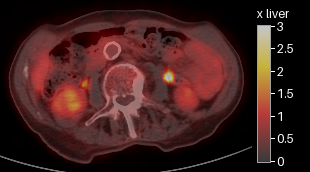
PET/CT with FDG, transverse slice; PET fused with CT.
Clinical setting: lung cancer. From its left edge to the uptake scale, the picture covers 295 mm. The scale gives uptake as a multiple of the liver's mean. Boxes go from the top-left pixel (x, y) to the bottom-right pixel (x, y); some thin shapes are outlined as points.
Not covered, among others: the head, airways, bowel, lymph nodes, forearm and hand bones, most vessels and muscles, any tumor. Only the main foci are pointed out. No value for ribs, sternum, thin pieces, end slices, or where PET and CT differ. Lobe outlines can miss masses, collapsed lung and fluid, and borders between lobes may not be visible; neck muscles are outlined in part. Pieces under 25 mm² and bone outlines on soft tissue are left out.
Abdominal level.
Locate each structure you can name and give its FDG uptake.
Left kidney, (174, 87) to (197, 108), mean uptake 1.1 times the liver's. Right kidney (52, 87) to (85, 116): mean uptake 1.4 times the liver's. Liver, (32, 57) to (48, 88), mean uptake on this slice 1.0 times the whole liver's mean. The aorta is at (104, 41) to (121, 57), mean uptake 0.6 times the liver's. Inferior vena cava at (93, 54) to (105, 68). Left deep back muscles (137, 112) to (181, 140): mean uptake 0.3 times the liver's. The right deep back muscles are at (76, 121) to (126, 145), mean uptake 0.3 times the liver's. The left psoas is at (152, 69) to (166, 100), mean uptake 0.2 times the liver's. Right psoas: (88, 77) to (102, 106). Vertebrae (parts of two levels) outline (119, 64) (135, 67) (142, 78) (140, 93) (151, 103) (167, 109) (164, 112) (151, 104) (132, 107) (128, 115) (134, 137) (130, 135) (126, 118) (118, 108) (110, 116) (103, 115) (86, 124) (105, 106) (107, 99) (103, 90) (104, 78) (110, 68) and (129, 108) to (136, 115): mean uptake 0.6 times the liver's.
There is also increased uptake at (164, 72) to (172, 81) (peak over 3 x liver, where the scale ends).